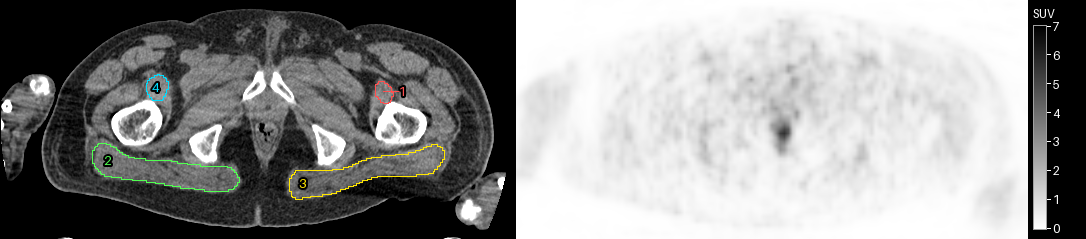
FDG PET/CT, axial slice; CT on the left, PET in inverted gray scale on the right.
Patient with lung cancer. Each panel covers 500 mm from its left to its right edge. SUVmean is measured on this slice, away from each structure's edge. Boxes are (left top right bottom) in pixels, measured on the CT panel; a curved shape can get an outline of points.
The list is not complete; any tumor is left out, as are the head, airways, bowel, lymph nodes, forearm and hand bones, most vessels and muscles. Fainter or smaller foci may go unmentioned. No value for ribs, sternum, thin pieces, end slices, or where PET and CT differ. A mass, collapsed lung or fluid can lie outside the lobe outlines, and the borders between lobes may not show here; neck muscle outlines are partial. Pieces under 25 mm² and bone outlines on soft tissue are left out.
Pelvic level.
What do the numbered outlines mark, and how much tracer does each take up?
1: left iliopsoas, SUVmean 1.1
2: right gluteus maximus, SUVmean 0.5
3: left gluteus maximus, SUVmean 0.5
4: right iliopsoas, SUVmean 0.6
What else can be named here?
Left ischium: (312 125 344 164); SUVmean 0.5
Left pubic bone: (270 71 297 105); SUVmean 1.8
Right ischium: (189 125 220 162); SUVmean 0.7
Right pubic bone: (241 71 264 101); SUVmean 1.4
Left femur: (376 102 426 144); SUVmean 0.5
Right femur: (111 100 161 145); SUVmean 0.7
There is also increased uptake at (262 125 272 139) (peak SUV 5.7 in this picture), outside the named organs.